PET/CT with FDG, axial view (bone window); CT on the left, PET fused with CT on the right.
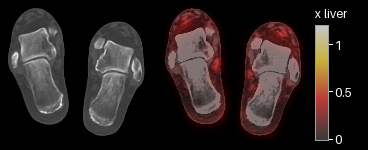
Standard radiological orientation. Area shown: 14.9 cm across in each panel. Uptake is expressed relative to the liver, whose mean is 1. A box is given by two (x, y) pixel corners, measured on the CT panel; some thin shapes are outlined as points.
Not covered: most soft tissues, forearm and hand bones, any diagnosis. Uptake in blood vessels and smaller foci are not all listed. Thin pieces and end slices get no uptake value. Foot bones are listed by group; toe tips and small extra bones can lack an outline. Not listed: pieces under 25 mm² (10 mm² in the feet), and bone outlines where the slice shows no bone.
The slice passes through the ankles or feet.
The left fibula is at (131, 57)-(141, 79). Right fibula at (11, 51)-(19, 65). The left tibia is at (94, 39)-(105, 48). The right tibia is at (47, 26)-(56, 35). Left tarsal bones, (88, 40)-(133, 125), mean uptake 0.1 times the liver's. Right tarsal bones, (19, 28)-(62, 113), mean uptake 0.1 times the liver's.